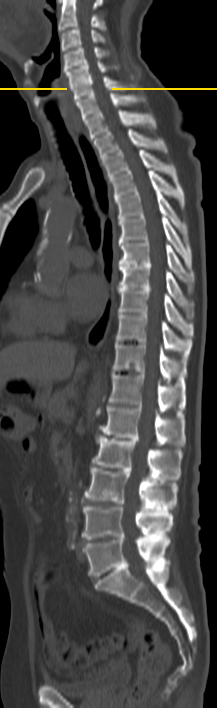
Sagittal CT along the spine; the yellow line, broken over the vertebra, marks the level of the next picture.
The slice is at C6.
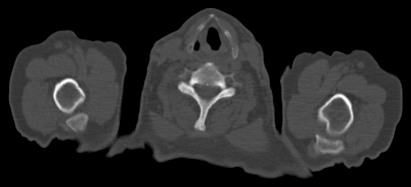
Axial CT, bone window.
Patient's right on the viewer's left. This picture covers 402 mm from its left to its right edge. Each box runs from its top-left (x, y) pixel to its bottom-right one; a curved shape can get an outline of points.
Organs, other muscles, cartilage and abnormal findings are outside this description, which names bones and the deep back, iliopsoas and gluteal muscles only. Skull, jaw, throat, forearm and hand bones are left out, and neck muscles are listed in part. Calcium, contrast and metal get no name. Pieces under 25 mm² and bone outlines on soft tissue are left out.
The C6 vertebra is at outline (206, 63) (213, 63) (223, 75) (233, 74) (239, 84) (231, 96) (217, 99) (208, 108) (204, 130) (200, 130) (195, 127) (200, 105) (191, 94) (178, 88) (182, 81) (178, 75) (185, 69) (196, 70). Left humerus at (318, 93) to (353, 136). Right humerus at (53, 77) to (84, 114). The left scapula is at (315, 133) to (342, 153). The right scapula is at (66, 113) to (87, 130). Left deep back muscles (part): (211, 105) to (231, 131). The right deep back muscles (part) are at (169, 100) to (193, 127).